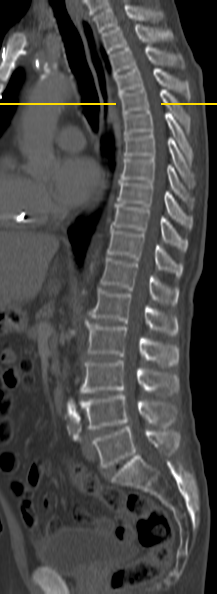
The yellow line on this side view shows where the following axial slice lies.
The slice is at T5.
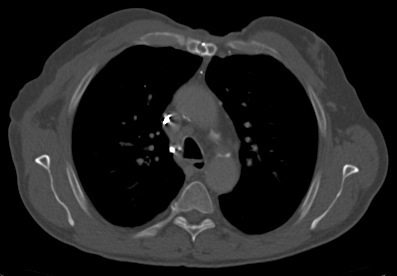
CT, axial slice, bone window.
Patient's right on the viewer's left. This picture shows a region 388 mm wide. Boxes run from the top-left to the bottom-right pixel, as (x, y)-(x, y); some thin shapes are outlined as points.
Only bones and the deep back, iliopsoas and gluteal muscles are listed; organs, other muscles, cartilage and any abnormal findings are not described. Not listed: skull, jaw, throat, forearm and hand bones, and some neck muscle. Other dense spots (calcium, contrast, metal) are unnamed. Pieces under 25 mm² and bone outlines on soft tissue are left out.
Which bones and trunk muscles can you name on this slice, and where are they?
[{"structure": "T5 vertebra", "location": "(175, 182)-(213, 213) and outline (177, 217) (188, 225) (200, 225) (211, 220) (214, 227) (201, 230) (192, 239) (191, 234) (184, 227) (175, 224) (174, 220)"}, {"structure": "left 3rd rib", "location": "(263, 45)-(277, 58)"}, {"structure": "left 4th rib", "location": "(309, 88)-(325, 136)"}, {"structure": "left 5th rib", "location": "outline (317, 175) (319, 175) (319, 182) (310, 207) (305, 212) (305, 215) (295, 222) (300, 218) (300, 208) (305, 202) (309, 189)"}, {"structure": "right 3rd rib", "location": "(135, 37)-(145, 44)"}, {"structure": "right 4th rib", "location": "(69, 66)-(96, 113)"}, {"structure": "right 5th rib", "location": "outline (68, 165) (76, 177) (90, 215) (81, 207) (72, 190) (68, 176)"}, {"structure": "right 6th rib", "location": "(137, 204)-(177, 236)"}, {"structure": "sternum", "location": "(186, 38)-(217, 57)"}, {"structure": "left scapula", "location": "outline (346, 164) (354, 165) (358, 170) (344, 179) (340, 194) (328, 211) (311, 228) (314, 219) (330, 205) (340, 189) (342, 169)"}, {"structure": "right scapula", "location": "outline (43, 154) (50, 158) (49, 168) (53, 187) (59, 199) (68, 208) (73, 220) (72, 225) (68, 220) (66, 210) (54, 195) (49, 173) (35, 161)"}, {"structure": "left deep back muscles", "location": "(197, 231)-(231, 253)"}, {"structure": "right deep back muscles", "location": "(151, 229)-(188, 251)"}]